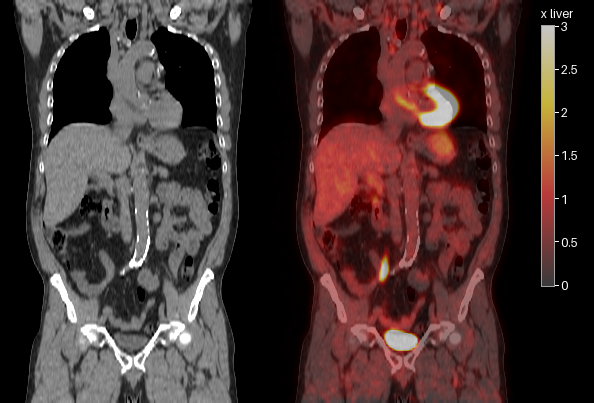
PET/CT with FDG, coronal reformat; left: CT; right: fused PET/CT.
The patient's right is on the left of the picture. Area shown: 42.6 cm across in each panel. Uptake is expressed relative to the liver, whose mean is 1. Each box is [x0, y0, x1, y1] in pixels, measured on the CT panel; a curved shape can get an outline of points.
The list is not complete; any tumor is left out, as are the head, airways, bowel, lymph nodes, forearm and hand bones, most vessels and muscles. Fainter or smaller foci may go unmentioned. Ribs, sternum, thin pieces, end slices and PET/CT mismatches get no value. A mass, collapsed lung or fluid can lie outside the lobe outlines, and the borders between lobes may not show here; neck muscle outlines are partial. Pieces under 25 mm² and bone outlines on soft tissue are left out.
The plane lies in the middle of the trunk.
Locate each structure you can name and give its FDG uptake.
Bladder [115, 334, 147, 349]: peak above the display maximum of 3 x liver. Liver [43, 122, 131, 227]: mean uptake on this slice 1.0 times the whole liver's mean. Lower lobe of the left lung: [183, 112, 216, 130]. Lower lobe of the right lung [49, 109, 111, 140]: about 0.3 x liver. Middle lobe of the right lung [53, 84, 111, 115]: about 0.2 x liver. Upper lobe of the left lung, [152, 28, 215, 118], about 0.3 x liver. The upper lobe of the right lung is at [53, 28, 110, 90], about 0.2 x liver. Pancreas at [158, 166, 168, 177]. The stomach with its contents is at [144, 134, 184, 165], about 1.1 x liver. Heart muscle outline 160,94 168,94 174,100 178,100 182,106 183,118 177,127 152,127 149,124 149,119 151,119 152,122 157,122 158,125 169,125 170,122 177,118 176,106 172,102 168,102 167,99 158,99: peak above the display maximum of 3 x liver. Left atrium: [144, 100, 154, 118]. Right atrium, [109, 94, 140, 124], about 0.7 x liver. Left ventricle, [149, 100, 176, 124], above the display maximum of 3 x liver. Aorta, [133, 169, 148, 258] and [119, 41, 152, 102], about 0.7 x liver. The left iliac artery is at [159, 303, 163, 315]. Right common iliac artery: [120, 262, 134, 274]. Right external iliac artery: [100, 316, 105, 321]. Left external iliac or femoral vein at [160, 316, 165, 324]. Right external iliac or femoral vein at [98, 319, 104, 324]. IVC [117, 178, 131, 243] and [113, 122, 132, 149]: about 0.6 x liver. The portal or splenic vein is at [92, 169, 109, 183]. The pulmonary artery is at [136, 62, 153, 83], about 0.6 x liver. Left gluteus medius: [210, 300, 215, 315]. Left gluteus minimus at [201, 287, 211, 321]. Right gluteus minimus: [55, 294, 61, 315]. The left iliopsoas muscle is at [165, 278, 199, 321] and [185, 341, 201, 361], about 0.4 x liver. Right iliopsoas muscle, [69, 291, 96, 324] and [62, 344, 79, 361], about 0.6 x liver. The left pelvic bone is at outline 170,322 180,322 181,330 176,334 176,340 172,340 171,343 155,343 144,359 143,371 141,368 136,368 134,359 137,353 140,353 152,340 160,325 169,325, about 0.4 x liver. Left iliac bone, outline 206,269 212,272 212,277 204,284 194,318 192,321 188,321 191,303 199,290 200,281, about 0.5 x liver. Right pelvic bone outline 85,325 96,325 97,328 105,328 106,333 111,337 117,349 121,353 126,353 127,356 130,356 131,365 127,371 122,371 121,362 115,355 112,346 108,346 107,343 104,343 103,346 95,346 94,343 89,343 88,337 81,330: about 0.6 x liver. Right iliac bone at outline 53,275 59,275 61,278 67,299 72,303 74,309 75,321 70,321 68,318 67,303 62,299 57,287 51,283. The left clavicle is at [171, 6, 179, 18]. Right clavicle: [84, 9, 93, 18]. Left femur at [179, 331, 190, 346]. Right femur at [80, 337, 85, 343]. Right ribs: [89, 25, 98, 30] and [70, 34, 77, 40] and [58, 50, 63, 55] and [51, 66, 55, 71] and [48, 81, 52, 90] and [48, 97, 52, 108] and [48, 116, 52, 124] and [44, 134, 47, 146] and [40, 162, 42, 171]. Left ribs at [169, 25, 179, 33] and [188, 34, 196, 40] and [205, 47, 212, 52] and [213, 59, 217, 68] and [215, 75, 220, 86] and [216, 94, 220, 108] and [217, 116, 222, 127] and [220, 137, 224, 146] and [223, 162, 226, 171].
Further areas of uptake in the abdomen or pelvis: [110, 259, 118, 280]; peak above the display maximum of 3 x liver.